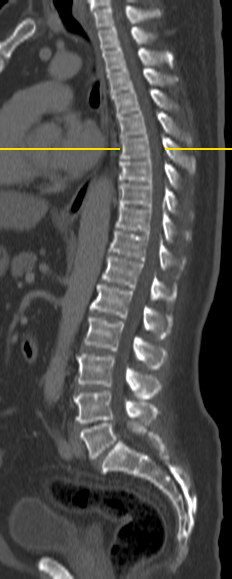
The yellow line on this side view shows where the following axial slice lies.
Level: T7.
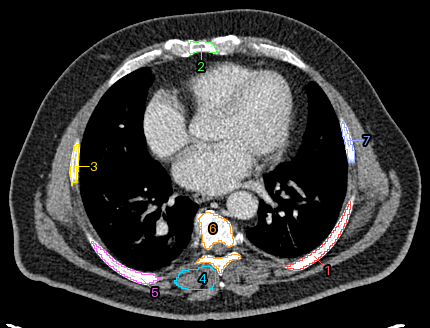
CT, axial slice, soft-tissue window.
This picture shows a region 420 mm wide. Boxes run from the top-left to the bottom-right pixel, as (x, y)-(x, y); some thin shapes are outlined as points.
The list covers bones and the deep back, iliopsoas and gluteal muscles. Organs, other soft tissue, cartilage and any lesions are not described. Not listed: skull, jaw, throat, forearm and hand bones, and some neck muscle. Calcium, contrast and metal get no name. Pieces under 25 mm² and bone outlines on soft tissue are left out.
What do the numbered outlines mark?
1: left rib 7
2: sternum
3: right rib 6
4: right paraspinal muscles
5: right rib 7
6: T7
7: left rib 6
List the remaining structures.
Left rib 5: (288, 52)-(304, 68)
Right rib 5: (110, 67)-(129, 85)
Left paraspinal muscles: (225, 263)-(266, 285)